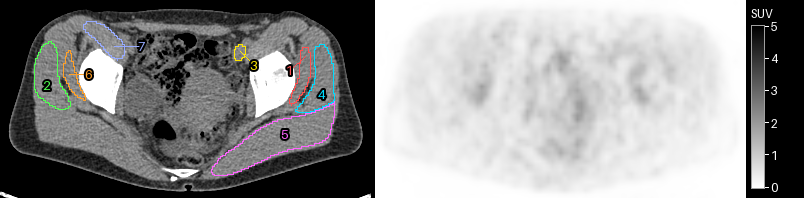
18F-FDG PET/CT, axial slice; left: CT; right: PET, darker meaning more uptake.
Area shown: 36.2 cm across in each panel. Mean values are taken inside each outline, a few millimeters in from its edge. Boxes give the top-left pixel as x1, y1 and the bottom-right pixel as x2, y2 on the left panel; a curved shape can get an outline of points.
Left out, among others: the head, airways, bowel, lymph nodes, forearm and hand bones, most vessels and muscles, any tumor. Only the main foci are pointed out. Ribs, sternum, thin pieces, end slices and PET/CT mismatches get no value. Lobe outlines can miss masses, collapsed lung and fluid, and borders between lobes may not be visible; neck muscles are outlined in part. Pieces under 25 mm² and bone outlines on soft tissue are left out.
Pelvic level.
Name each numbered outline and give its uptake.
1: left gluteus minimus, SUVmean 0.7
2: right gluteus medius, SUVmean 0.5
3: left external iliac or femoral vein
4: left gluteus medius, SUVmean 0.5
5: left gluteus maximus, SUVmean 0.4
6: right gluteus minimus, SUVmean 0.6
7: right iliopsoas, SUVmean 0.7
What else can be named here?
Left external iliac or femoral artery: x1=242 y1=38 x2=251 y2=45
Right external iliac or femoral artery: x1=120 y1=33 x2=128 y2=42
Right external iliac or femoral vein: x1=126 y1=41 x2=134 y2=54
Right gluteus maximus: outline 38,99 55,109 91,116 104,123 141,150 161,175 152,179 123,168 96,152 43,137 35,117; SUVmean 0.5
Left iliopsoas: x1=248 y1=24 x2=291 y2=57; SUVmean 0.7
Left ilium and acetabulum: x1=250 y1=52 x2=294 y2=116; SUVmean 0.9
Right ilium and acetabulum: x1=80 y1=49 x2=122 y2=113; SUVmean 1.1
Coccyx or lowest sacrum: x1=166 y1=169 x2=195 y2=179